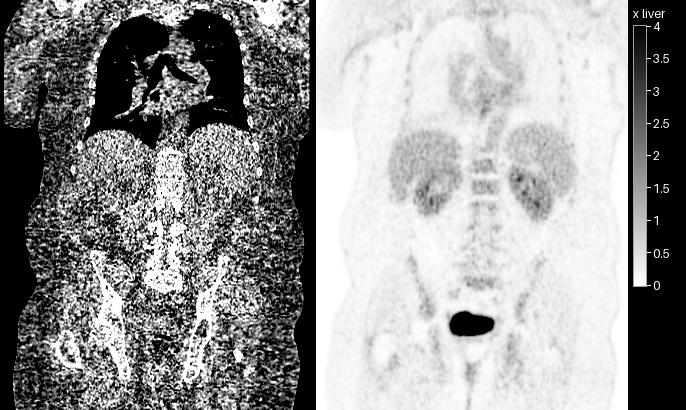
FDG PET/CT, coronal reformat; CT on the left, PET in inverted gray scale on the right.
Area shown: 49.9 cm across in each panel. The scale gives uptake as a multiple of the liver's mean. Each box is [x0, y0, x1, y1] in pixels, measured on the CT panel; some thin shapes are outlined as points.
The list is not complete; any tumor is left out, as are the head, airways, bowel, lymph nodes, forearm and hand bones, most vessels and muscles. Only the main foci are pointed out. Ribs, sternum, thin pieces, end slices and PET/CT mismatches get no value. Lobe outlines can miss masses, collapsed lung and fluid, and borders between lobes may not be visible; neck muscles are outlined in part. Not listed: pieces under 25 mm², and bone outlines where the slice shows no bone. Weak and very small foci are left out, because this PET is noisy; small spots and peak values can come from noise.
The plane lies in the back part of the trunk.
| Structure | Location | Uptake |
|---|---|---|
| left kidney | [190, 168, 232, 217] | mean uptake 1.6 times the liver's |
| right kidney | [97, 170, 145, 214] | mean uptake 1.6 times the liver's |
| liver | [76, 132, 143, 203] | mean uptake on this slice 1.1 times the whole liver's mean |
| left lower lobe | [187, 92, 248, 135] | mean uptake 0.2 times the liver's |
| right lower lobe | [83, 101, 160, 148] and [151, 94, 156, 100] | mean uptake 0.3 times the liver's |
| right middle lobe | [93, 91, 130, 113] | - |
| left upper lobe | [180, 12, 242, 100] | mean uptake 0.3 times the liver's |
| right upper lobe | [94, 18, 165, 103] | mean uptake 0.2 times the liver's |
| spleen | [188, 124, 254, 198] | mean uptake 1.0 times the liver's |
| left atrium | [163, 95, 180, 104] | - |
| aorta | [169, 114, 188, 144] and [177, 41, 193, 58] | mean uptake 0.9 times the liver's |
| pulmonary artery | [191, 66, 209, 81] | mean uptake 1.0 times the liver's |
| left gluteus maximus | [218, 376, 244, 409] | mean uptake 0.3 times the liver's |
| left gluteus medius | [221, 264, 256, 343] | mean uptake 0.3 times the liver's |
| right gluteus medius | [54, 258, 91, 331] | mean uptake 0.3 times the liver's |
| left gluteus minimus | [216, 324, 222, 328] | - |
| right gluteus minimus | outline 93,277 100,287 100,311 89,326 70,330 70,328 80,323 88,309 | mean uptake 0.3 times the liver's |
| left psoas | [184, 187, 196, 222] | mean uptake 0.3 times the liver's |
| left iliacus | [196, 266, 213, 286] | mean uptake 0.2 times the liver's |
| right iliopsoas | [104, 259, 129, 293] | mean uptake 0.2 times the liver's |
| right psoas | [132, 186, 152, 236] | mean uptake 0.2 times the liver's |
| left hip bone | outline 221,256 228,256 229,260 212,300 209,340 201,354 201,367 198,374 190,383 187,383 183,380 182,373 188,353 188,344 197,320 196,300 199,293 209,287 216,276 216,264 | mean uptake 0.8 times the liver's |
| right ilium, acetabulum and ischium | outline 91,250 98,250 101,253 104,277 112,284 121,299 120,315 124,329 124,352 130,372 125,380 118,377 118,368 113,361 110,350 105,346 102,328 96,323 103,296 90,260 89,253 | mean uptake 0.7 times the liver's |
| sacrum | [144, 269, 182, 292] | mean uptake 1.0 times the liver's |
| left femur | [234, 348, 242, 362] | - |
| right femur | [55, 329, 82, 369] and [92, 325, 108, 342] | mean uptake 0.2 times the liver's |
| left humerus | [271, 0, 295, 24] | mean uptake 0.4 times the liver's |
| right humerus | [52, 0, 76, 11] | mean uptake 0.4 times the liver's |
| left scapula | [243, 0, 274, 25] | mean uptake 0.4 times the liver's |
| right scapula | [73, 0, 86, 14] | mean uptake 0.5 times the liver's |
| vertebrae (parts of 10 levels) | [148, 0, 160, 3] and [161, 4, 181, 21] and [169, 22, 176, 25] and [165, 146, 175, 154] and [155, 157, 182, 175] and [155, 179, 182, 197] and [155, 199, 164, 211] and [171, 199, 181, 211] and [147, 220, 162, 246] and [171, 223, 184, 236] and outline 155,237 157,246 162,246 156,263 154,260 153,247 147,248 146,246 142,245 143,243 148,245 and outline 176,239 178,240 180,247 183,249 184,247 188,247 189,249 187,252 174,249 173,260 170,261 167,246 170,246 171,250 172,243 and [139, 256, 157, 267] and [169, 258, 182, 268] | mean uptake 1.1 times the liver's |
| right ribs | [130, 9, 146, 15] and [149, 10, 159, 15] and [111, 23, 117, 28] and [99, 38, 104, 44] and [94, 53, 98, 58] and [90, 66, 95, 72] and [89, 81, 93, 88] and [89, 97, 93, 106] and [84, 119, 89, 126] and [77, 141, 81, 148] and [71, 165, 73, 172] and [73, 192, 76, 198] | - |
| left ribs | [190, 4, 207, 8] and [223, 15, 229, 18] and [236, 31, 240, 34] and [240, 44, 245, 50] and [242, 59, 246, 65] and [244, 76, 249, 84] and [243, 95, 248, 104] and [247, 116, 251, 126] and [253, 142, 257, 151] and [257, 167, 261, 175] and [254, 196, 257, 203] | - |
On PET there is increased uptake at [199, 174, 206, 182], [206, 190, 210, 195] and [217, 198, 224, 208], in or next to the left kidney (highest among them: peak uptake 3.4 times the liver's mean). On PET there is increased uptake at [103, 189, 107, 197], [108, 184, 112, 191] and [113, 198, 116, 205], in or next to the right kidney (highest among them: peak uptake 2.9 times the liver's mean).
There is increased uptake at [133, 310, 178, 336] (peak above 4 times the liver's mean, the top of the scale).